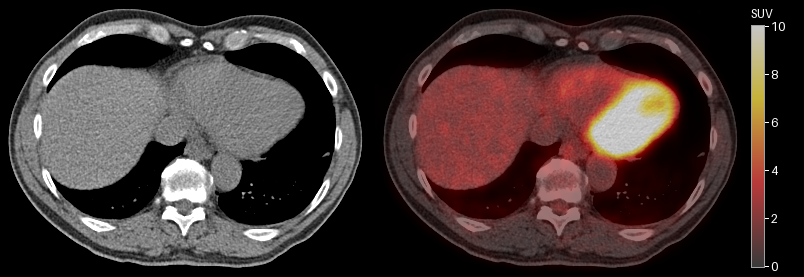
FDG PET/CT, axial slice; CT on the left, PET fused with CT on the right.
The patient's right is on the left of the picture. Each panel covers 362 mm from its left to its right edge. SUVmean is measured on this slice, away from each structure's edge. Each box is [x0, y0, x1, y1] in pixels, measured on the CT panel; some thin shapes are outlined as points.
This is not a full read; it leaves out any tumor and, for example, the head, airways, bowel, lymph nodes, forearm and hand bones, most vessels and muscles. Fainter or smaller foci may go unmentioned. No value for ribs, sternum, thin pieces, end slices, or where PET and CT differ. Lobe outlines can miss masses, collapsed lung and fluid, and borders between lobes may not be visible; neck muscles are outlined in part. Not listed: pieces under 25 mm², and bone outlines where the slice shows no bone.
Level of the lung bases and upper abdomen.
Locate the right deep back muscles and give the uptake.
At [115, 219, 178, 249]; SUVmean 0.5.
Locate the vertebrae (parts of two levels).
At [162, 159, 200, 175] and [162, 188, 206, 203] and [162, 211, 204, 233].
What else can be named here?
Right middle lobe: [53, 36, 167, 79]; SUVmean 0.3
Left upper lobe: [227, 43, 329, 101]; SUVmean 0.3
Myocardium: outline 272,82 289,83 301,91 304,111 296,127 258,153 243,154 222,148 209,126 210,117 222,99 238,87; SUVmean 6.7
Right ribs: [79, 34, 92, 44] and [44, 65, 55, 86] and [35, 116, 40, 138] and [44, 170, 58, 198] and [82, 217, 115, 230]
Left ribs: [298, 45, 304, 53] and [324, 73, 337, 96] and [335, 128, 340, 149] and [305, 180, 328, 213] and [244, 230, 275, 240]
Liver: [42, 65, 160, 189]; SUVmean 2.2
Aorta: [212, 156, 241, 192]; SUVmean 1.5
Right ventricle: [176, 60, 271, 123]; SUVmean 2.9
Right atrium: [170, 102, 187, 123]
Right lower lobe: outline 150,142 165,147 183,144 183,149 164,165 151,199 132,215 99,218 82,212 56,186 79,191 109,187 138,164; SUVmean 0.9
Inferior vena cava: [155, 117, 184, 144]; SUVmean 1.6
Left ventricle: [224, 90, 298, 139]; SUVmean 9.9
Left lower lobe: [265, 102, 334, 168]; SUVmean 0.3
Left deep back muscles: [190, 224, 247, 252]; SUVmean 0.8